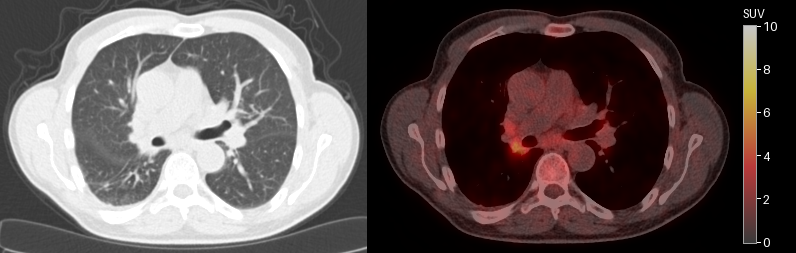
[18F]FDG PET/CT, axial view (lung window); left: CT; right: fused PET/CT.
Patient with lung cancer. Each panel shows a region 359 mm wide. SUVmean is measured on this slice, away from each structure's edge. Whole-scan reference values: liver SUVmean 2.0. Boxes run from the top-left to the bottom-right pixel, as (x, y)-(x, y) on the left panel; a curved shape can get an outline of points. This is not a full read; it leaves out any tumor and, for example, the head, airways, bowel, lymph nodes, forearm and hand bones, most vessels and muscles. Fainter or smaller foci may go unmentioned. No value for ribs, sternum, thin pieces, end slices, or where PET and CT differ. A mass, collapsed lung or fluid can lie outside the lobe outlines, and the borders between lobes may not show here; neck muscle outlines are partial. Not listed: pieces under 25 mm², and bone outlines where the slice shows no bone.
Thoracic level.
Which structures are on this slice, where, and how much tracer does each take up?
Left lower lobe (205, 134)-(295, 208): SUVmean 0.5, well below the liver. Right lower lobe (74, 143)-(170, 207): SUVmean 0.7, well below the liver. Left upper lobe (171, 32)-(297, 139): SUVmean 0.6, well below the liver. Right upper lobe, (71, 34)-(181, 160), SUVmean 0.6, well below the liver. Aorta (138, 71)-(172, 105) and (198, 143)-(224, 171): SUVmean 1.6, below the liver. Pulmonary artery, (141, 69)-(201, 136) and (230, 128)-(244, 145), SUVmean 1.6, below the liver. Left deep back muscles (190, 208)-(221, 227): SUVmean 1.1. The right deep back muscles are at (144, 208)-(180, 227), SUVmean 1.1. Left scapula at outline (323, 134) (330, 136) (330, 141) (320, 152) (311, 179) (289, 203) (288, 197) (302, 186) (312, 172) (318, 140). The right scapula is at outline (40, 124) (46, 126) (52, 141) (52, 159) (55, 167) (65, 178) (73, 182) (74, 189) (69, 188) (54, 169) (50, 158) (50, 146) (37, 131). The sternum is at (175, 24)-(202, 36). Vertebrae (parts of two levels) (150, 152)-(213, 213) and (181, 208)-(187, 217): SUVmean 2.4. Right ribs at (99, 28)-(132, 48) and (67, 88)-(73, 110) and (65, 131)-(72, 148) and (71, 168)-(84, 191) and (158, 181)-(165, 191) and (101, 203)-(146, 222). Left ribs at (271, 51)-(290, 77) and (296, 106)-(303, 127) and (293, 148)-(301, 168) and outline (201, 181) (210, 192) (231, 208) (237, 209) (240, 212) (240, 217) (227, 216) (218, 210) (210, 197) (200, 188) and (268, 189)-(286, 211).
There is a focus of increased uptake in the right lung field, in or next to the right lower lobe (peak SUV 5.1 in this picture), at (138, 141)-(158, 157). A focus of increased uptake lies in the chest, right of the midline, next to the right upper lobe and the pulmonary artery, at (134, 122)-(141, 132); peak SUV 3.4 in this picture. There is a focus of increased uptake in the chest, near the midline (peak SUV 3.1 in this picture), at (173, 136)-(195, 144).